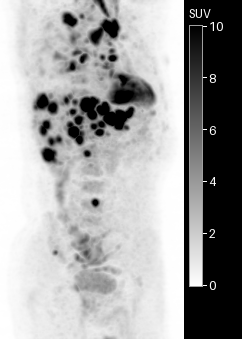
FDG PET maximum intensity projection (MIP), seen from 45° right of the front (right anterior oblique), shoulders to thighs, in inverted gray scale.
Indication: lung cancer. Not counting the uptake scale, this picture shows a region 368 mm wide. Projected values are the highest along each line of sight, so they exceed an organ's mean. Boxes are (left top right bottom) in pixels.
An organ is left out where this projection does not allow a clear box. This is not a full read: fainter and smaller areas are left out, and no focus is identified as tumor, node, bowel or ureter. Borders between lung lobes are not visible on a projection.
| Structure | Location | Uptake |
|---|---|---|
| heart | (75 58 158 114) | peak above SUV 10, the top of the scale |
| right kidney | (44 129 80 186) | peak SUV 4.3 in this picture |
| urinary bladder | (72 268 117 297) | peak SUV 4.7 in this picture |
Increased uptake over the sternum covers (92 0 121 42) (peak above SUV 10, the top of the scale). Increased uptake in the lower chest or upper abdomen, right of the midline covers (73 95 106 146) (peak above SUV 10, the top of the scale). A focus of increased uptake lies in the lower chest or upper abdomen, right of the midline, at (111 108 129 131); peak above SUV 10, the top of the scale. An area of increased uptake lies in the chest, right of the midline, covering (51 10 92 75); peak above SUV 10, the top of the scale. Focal uptake over the spine, at (90 197 100 208): peak above SUV 10, the top of the scale. An area of increased uptake lies in the chest, left of the midline, covering (91 47 119 76); peak above SUV 10, the top of the scale.
Further increased uptake at (76 233 91 260) and (86 245 102 266) (highest among them: peak SUV 7.3 in this picture) lies outside the named organs, though on this projection it may overlap them. There is also increased uptake at (37 125 63 165), (32 92 65 116), (63 125 79 140) and (38 118 53 130) on this projection (highest among them: peak above SUV 10, the top of the scale).